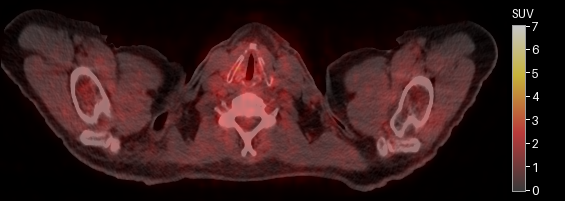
PET/CT with FDG, axial view; fused image.
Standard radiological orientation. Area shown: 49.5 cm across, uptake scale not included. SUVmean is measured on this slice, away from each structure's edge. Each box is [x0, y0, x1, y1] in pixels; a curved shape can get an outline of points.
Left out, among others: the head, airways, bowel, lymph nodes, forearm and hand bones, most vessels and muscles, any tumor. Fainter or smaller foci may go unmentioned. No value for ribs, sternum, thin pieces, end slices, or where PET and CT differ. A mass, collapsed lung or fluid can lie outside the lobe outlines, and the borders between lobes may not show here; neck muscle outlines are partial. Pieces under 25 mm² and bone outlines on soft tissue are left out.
The slice passes through the middle of the neck.
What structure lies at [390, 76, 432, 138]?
Left humerus, SUVmean about 1.1.
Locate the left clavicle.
At [376, 137, 388, 156].
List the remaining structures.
Left scapula: [388, 136, 420, 153]; SUVmean about 1.1
Right deep back muscles (part): [211, 130, 237, 154]; SUVmean about 1.3
Right clavicle: [110, 137, 120, 153]
Cervical vertebrae (parts of two levels): [240, 93, 254, 100] and outline 238,96 246,101 255,96 262,99 266,113 277,109 273,125 264,126 250,139 251,148 256,152 254,155 248,151 241,154 244,141 234,126 218,123 221,115 215,107 227,112; SUVmean about 1.6
Right scapula: [79, 128, 111, 147]; SUVmean about 0.9
Left deep back muscles (part): [257, 130, 279, 155]; SUVmean about 1.3
Right humerus: [71, 67, 113, 129]; SUVmean about 1.2